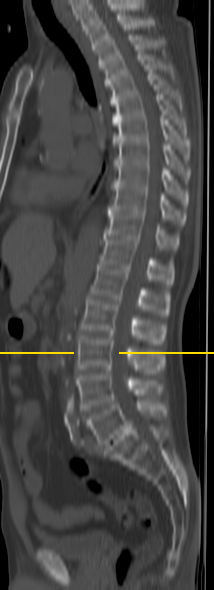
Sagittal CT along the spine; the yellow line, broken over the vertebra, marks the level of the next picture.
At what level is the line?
Level: L3.
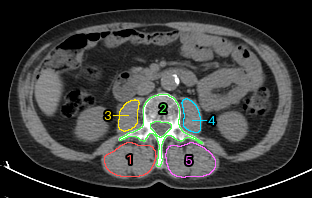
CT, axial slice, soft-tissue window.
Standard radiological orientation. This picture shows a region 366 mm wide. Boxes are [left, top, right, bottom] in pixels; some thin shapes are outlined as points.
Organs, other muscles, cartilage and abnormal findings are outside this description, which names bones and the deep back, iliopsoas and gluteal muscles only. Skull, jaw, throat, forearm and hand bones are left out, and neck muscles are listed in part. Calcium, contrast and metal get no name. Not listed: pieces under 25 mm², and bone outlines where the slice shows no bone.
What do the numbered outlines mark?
1: right deep back muscles
2: L3 vertebra
3: right psoas
4: left psoas
5: left deep back muscles